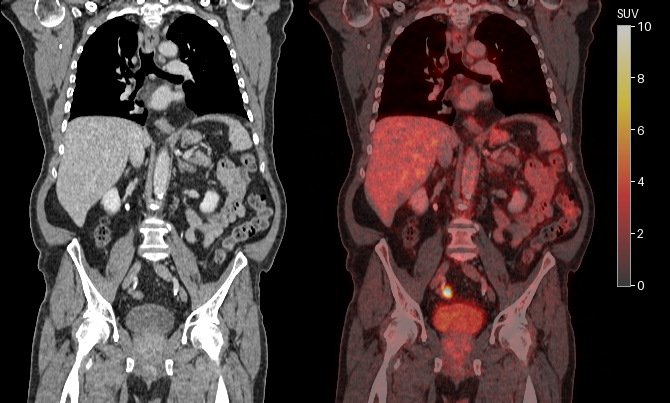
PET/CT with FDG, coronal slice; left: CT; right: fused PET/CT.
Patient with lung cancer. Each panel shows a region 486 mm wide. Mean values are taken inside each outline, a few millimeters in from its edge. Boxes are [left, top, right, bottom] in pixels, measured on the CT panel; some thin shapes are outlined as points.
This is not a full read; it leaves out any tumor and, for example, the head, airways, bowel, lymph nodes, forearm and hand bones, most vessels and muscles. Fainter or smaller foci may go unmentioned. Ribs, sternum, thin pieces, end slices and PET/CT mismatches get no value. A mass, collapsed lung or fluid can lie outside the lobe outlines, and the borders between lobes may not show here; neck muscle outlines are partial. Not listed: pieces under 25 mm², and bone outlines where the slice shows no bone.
The plane lies in the middle of the trunk.
The left adrenal gland is at [178, 159, 194, 171]. The right adrenal gland is at [125, 167, 130, 173]. Urinary bladder [126, 306, 173, 331]: peak SUV 4.7 in this picture. The left kidney is at [199, 191, 218, 213]. Right kidney, [101, 187, 119, 211], SUVmean about 2.5, below the liver. Liver, [56, 116, 137, 226] and [143, 133, 149, 147], SUVmean about 3.0 outside the focus. Left lower lobe outline 186,94 199,97 206,103 221,103 222,105 242,109 247,119 243,115 232,111 197,115 187,106: SUVmean about 0.1, well below the liver. The right lower lobe is at outline 114,90 123,90 119,94 118,100 120,103 123,101 132,103 132,108 128,111 131,114 142,114 146,111 146,117 142,125 117,115 77,115 70,119 71,112 81,111 87,107 109,105 117,98 and [137, 101, 142, 106], SUVmean about 0.7, well below the liver. Right middle lobe, [70, 92, 116, 111], SUVmean about 0.4, well below the liver. The left upper lobe is at [166, 15, 241, 108], SUVmean about 0.5, well below the liver. Right upper lobe, [73, 17, 137, 100], SUVmean about 0.5, well below the liver. The pancreas is at [189, 152, 210, 166], SUVmean about 1.9, below the liver. Spleen, [208, 116, 251, 153] and [192, 120, 197, 123], SUVmean about 2.1, below the liver. The stomach is at [181, 131, 200, 143], SUVmean about 3.2, similar to the liver. Left atrium [150, 92, 167, 108]: SUVmean about 1.9, below the liver. Aorta, [153, 148, 169, 198] and [159, 41, 177, 57], SUVmean about 2.0, below the liver. Left iliac vein, [154, 262, 172, 280] and [178, 285, 187, 301], SUVmean about 1.5, below the liver. The right iliac vein is at [122, 261, 140, 288], SUVmean about 1.9, below the liver. The inferior vena cava is at [128, 127, 144, 166], SUVmean about 1.9, below the liver. The portal and splenic vein is at [182, 150, 193, 158]. The pulmonary artery is at [168, 60, 189, 74] and [125, 88, 132, 95], SUVmean about 2.0, below the liver. The left gluteus medius is at [237, 268, 251, 323], SUVmean about 1.1. Right gluteus medius, [49, 255, 72, 318], SUVmean about 0.9. The left gluteus minimus is at [220, 281, 236, 329], SUVmean about 0.9. Right gluteus minimus [70, 268, 84, 318]: SUVmean about 0.8. Left iliopsoas, outline 172,231 175,231 179,239 193,253 200,283 207,283 217,279 225,271 227,264 232,259 233,261 231,271 224,284 208,297 202,305 192,306 189,291 178,275 172,254 and [212, 362, 216, 368], SUVmean about 0.8. Right iliopsoas, [82, 232, 132, 301], SUVmean about 0.8. Left ilium and acetabulum, outline 239,251 245,257 246,263 231,279 224,297 217,307 216,318 218,323 215,325 202,323 194,329 190,329 183,344 181,339 185,322 190,313 203,306 225,284, SUVmean about 1.3. Left inferior pubic (ischiopubic) ramus: [165, 358, 172, 374]. Right ilium and acetabulum, outline 73,238 77,240 81,265 86,275 94,285 95,290 111,307 117,332 116,340 112,336 112,330 109,327 108,329 104,323 99,320 88,320 84,316 88,308 84,285 78,268 68,252 68,244, SUVmean about 1.4. The right inferior pubic (ischiopubic) ramus is at [126, 358, 132, 372]. The left clavicle is at [201, 0, 208, 5]. Right clavicle: [85, 2, 95, 10]. Left femur, [191, 322, 222, 363] and [215, 375, 227, 402], SUVmean about 1.0. Right femur, outline 86,317 99,317 106,322 108,336 105,340 98,340 93,344 80,360 77,369 77,402 60,402 64,384 78,351 76,332 and [87, 364, 89, 368], SUVmean about 1.0. The left humerus is at [232, 0, 252, 8], SUVmean about 0.6. Right humerus, [35, 0, 64, 27], SUVmean about 0.6. Left scapula at [221, 0, 224, 3]. The right scapula is at [73, 9, 79, 16]. Vertebrae (parts of six levels) [137, 0, 142, 3] and [161, 0, 167, 1] and [142, 6, 161, 20] and [145, 21, 158, 27] and [145, 217, 163, 222] and [140, 229, 167, 246] and [143, 253, 167, 260]: SUVmean about 1.9. Right ribs: [107, 7, 138, 18] and [87, 26, 95, 33] and [77, 47, 81, 51] and [71, 62, 76, 68] and [70, 75, 74, 81] and [67, 88, 72, 96] and [65, 101, 69, 111] and [62, 120, 66, 130] and [59, 144, 62, 153] and [52, 167, 55, 175]. The left ribs are at [165, 4, 193, 12] and [208, 21, 217, 25] and [223, 36, 228, 42] and [230, 51, 235, 57] and [233, 64, 238, 72] and [239, 79, 243, 87] and [242, 92, 247, 102] and [247, 111, 252, 121] and [253, 135, 257, 143] and [260, 161, 263, 170].
Increased uptake in or close to the urinary bladder lies at [131, 322, 138, 327], [132, 313, 139, 318] and [151, 317, 154, 320]; highest among them: peak SUV 4.7 in this picture.
A focus of increased uptake lies over the liver, at [107, 171, 111, 175]; peak SUV 4.6 in this picture.
There is also increased uptake at [134, 285, 144, 297] (peak over SUV 10, where the scale ends), outside the named organs.